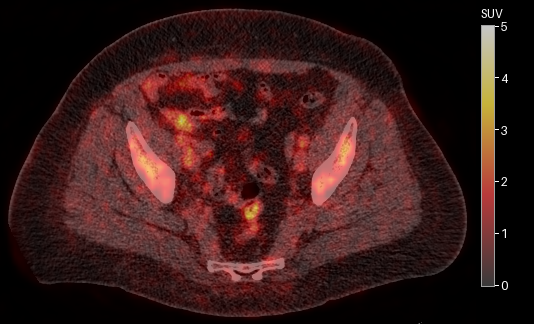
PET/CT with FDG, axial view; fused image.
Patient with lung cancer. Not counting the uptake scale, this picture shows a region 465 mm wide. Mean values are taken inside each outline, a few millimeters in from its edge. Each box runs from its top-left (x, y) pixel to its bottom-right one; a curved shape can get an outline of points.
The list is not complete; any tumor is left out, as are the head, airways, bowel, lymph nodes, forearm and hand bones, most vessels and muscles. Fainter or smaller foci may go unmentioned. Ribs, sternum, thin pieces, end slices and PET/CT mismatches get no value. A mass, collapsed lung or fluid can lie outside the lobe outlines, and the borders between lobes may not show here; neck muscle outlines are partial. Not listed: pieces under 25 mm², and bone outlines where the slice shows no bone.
Pelvic level.
| Structure | Location | Uptake |
|---|---|---|
| left external iliac artery | (299, 133) to (306, 144) | - |
| right external iliac artery | (179, 133) to (188, 147) | - |
| left external iliac vein | (293, 150) to (306, 170) | SUVmean 1.5 |
| right external iliac vein | (184, 148) to (198, 170) | SUVmean 2.1 |
| left gluteus maximus | outline (413, 197) (417, 203) (417, 218) (405, 232) (335, 256) (309, 272) (300, 275) (290, 272) (293, 260) (324, 234) (394, 210) | SUVmean 0.6 |
| right gluteus maximus | outline (73, 183) (93, 202) (112, 213) (185, 242) (199, 257) (202, 276) (187, 278) (177, 267) (162, 259) (104, 243) (76, 230) (67, 213) (67, 194) | SUVmean 0.6 |
| left gluteus medius | (330, 113) to (414, 223) | SUVmean 0.7 |
| right gluteus medius | (73, 125) to (129, 210) | SUVmean 0.7 |
| left gluteus minimus | (343, 117) to (374, 189) | SUVmean 0.7 |
| right gluteus minimus | outline (113, 119) (122, 127) (129, 161) (152, 199) (133, 192) (116, 167) (107, 127) | SUVmean 0.9 |
| left iliopsoas | (301, 96) to (354, 164) | SUVmean 0.8 |
| right iliopsoas | (125, 105) to (180, 166) | SUVmean 0.9 |
| left ilium | (312, 117) to (356, 204) | SUVmean 1.8 |
| right ilium | (126, 122) to (174, 202) | SUVmean 1.9 |
| sacrum | (207, 259) to (283, 281) | SUVmean 1.0 |